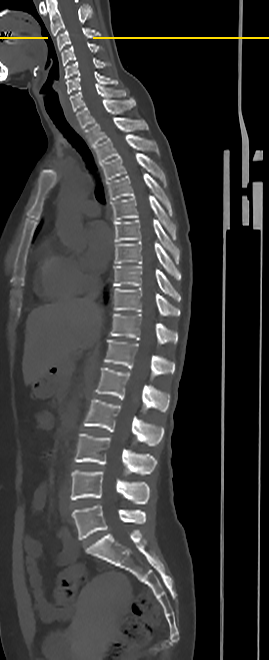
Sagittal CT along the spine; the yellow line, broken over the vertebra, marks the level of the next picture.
The line crosses the C3 vertebral body.
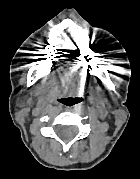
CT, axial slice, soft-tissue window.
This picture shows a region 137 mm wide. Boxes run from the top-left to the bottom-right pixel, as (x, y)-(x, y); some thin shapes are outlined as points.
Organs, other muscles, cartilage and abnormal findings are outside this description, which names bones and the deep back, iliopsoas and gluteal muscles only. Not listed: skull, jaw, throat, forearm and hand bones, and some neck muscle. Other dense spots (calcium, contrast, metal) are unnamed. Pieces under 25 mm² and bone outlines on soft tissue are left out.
C3 at outline (62, 112) (87, 117) (81, 120) (81, 124) (89, 125) (89, 134) (76, 139) (69, 146) (69, 151) (60, 154) (64, 148) (62, 143) (45, 136) (40, 129) (52, 126) (54, 119) and (40, 115)-(49, 121).